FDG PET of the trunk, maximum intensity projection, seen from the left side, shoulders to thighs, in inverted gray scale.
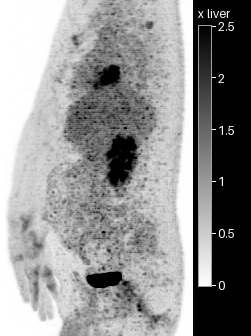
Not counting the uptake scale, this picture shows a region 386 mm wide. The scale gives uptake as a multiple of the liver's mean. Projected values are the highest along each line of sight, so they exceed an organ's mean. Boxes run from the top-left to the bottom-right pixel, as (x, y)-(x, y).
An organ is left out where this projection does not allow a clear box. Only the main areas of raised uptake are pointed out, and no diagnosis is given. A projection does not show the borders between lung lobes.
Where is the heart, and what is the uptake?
At (65, 48)-(134, 101); peak over 2.5 x liver, where the scale ends.
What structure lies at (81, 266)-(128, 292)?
Urinary bladder, peak over 2.5 x liver, where the scale ends.
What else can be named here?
Kidney region: (102, 124)-(141, 189); peak over 2.5 x liver, where the scale ends
Liver: (60, 78)-(158, 181); projected value about 1.5 x the liver's mean
Focal uptake at the level of the chest, at (145, 21)-(153, 29): peak uptake 1.9 times the liver's mean.